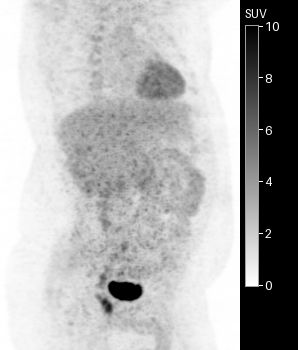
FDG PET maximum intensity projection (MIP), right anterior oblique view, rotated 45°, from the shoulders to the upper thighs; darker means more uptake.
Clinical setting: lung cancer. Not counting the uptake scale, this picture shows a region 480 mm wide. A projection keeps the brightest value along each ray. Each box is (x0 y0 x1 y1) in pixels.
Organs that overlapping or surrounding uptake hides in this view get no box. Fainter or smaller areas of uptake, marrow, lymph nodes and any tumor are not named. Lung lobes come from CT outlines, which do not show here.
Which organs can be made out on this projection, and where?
Visible uptake, head to foot:
- Heart: (108 49 188 107); peak SUV 6.4 in this picture
- Liver: (55 94 198 201); projected value about SUV 3.4
- Left kidney: (114 130 162 201); peak SUV 5.6 in this picture
- Right kidney: (62 134 118 209); peak SUV 6.2 in this picture
- Urinary bladder: (105 278 145 303); peak above SUV 10, the top of the scale
There is a focus of increased uptake over the liver (peak SUV 5.4 in this picture), at (114 179 127 192).
Further increased uptake at (94 293 115 317), (96 265 112 288), (98 217 111 231), (120 241 129 252), (127 265 135 278) and (109 251 119 259) (highest among them: peak SUV 9.1 in this picture) lies outside the named organs, though on this projection it may overlap them.